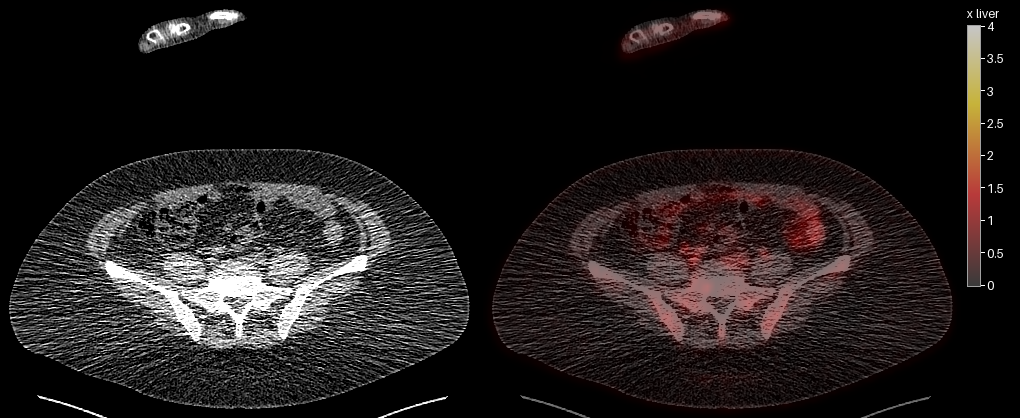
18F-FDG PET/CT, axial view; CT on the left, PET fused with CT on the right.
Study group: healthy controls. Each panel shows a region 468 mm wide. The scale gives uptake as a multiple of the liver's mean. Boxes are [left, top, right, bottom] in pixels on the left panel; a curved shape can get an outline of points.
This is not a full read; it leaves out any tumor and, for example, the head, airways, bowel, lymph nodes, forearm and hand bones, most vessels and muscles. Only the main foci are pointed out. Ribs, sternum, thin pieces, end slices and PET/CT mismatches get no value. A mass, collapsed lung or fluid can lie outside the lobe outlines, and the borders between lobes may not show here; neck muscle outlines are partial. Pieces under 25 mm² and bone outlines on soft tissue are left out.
Pelvic level.
| Structure | Location | Uptake |
|---|---|---|
| left iliac artery | [255, 251, 266, 263] | - |
| right iliac artery | [211, 245, 224, 254] | - |
| left iliac vein | [242, 256, 257, 264] | - |
| right common iliac vein | [205, 256, 217, 266] | - |
| left paraspinal muscles | [245, 318, 275, 346] | about 0.2 x liver |
| right paraspinal muscles | [204, 319, 234, 347] | about 0.2 x liver |
| left gluteus maximus | [301, 318, 321, 326] | - |
| right gluteus maximus | [168, 325, 175, 331] | - |
| left gluteus medius | [302, 273, 360, 315] | about 0.2 x liver |
| right gluteus medius | [111, 279, 174, 317] | about 0.2 x liver |
| left iliopsoas muscle | [268, 251, 332, 284] | about 0.2 x liver |
| right iliopsoas muscle | [136, 253, 201, 289] | about 0.2 x liver |
| left iliac bone | outline 359,255 367,256 366,266 324,281 311,290 301,304 297,318 290,324 286,337 282,338 278,321 298,288 312,284 | about 0.6 x liver |
| right iliac bone | outline 107,259 153,284 177,291 188,320 194,316 200,324 198,340 191,338 164,295 144,284 111,277 105,269 | about 0.5 x liver |
| sacrum | [183, 273, 290, 332] | about 0.5 x liver |